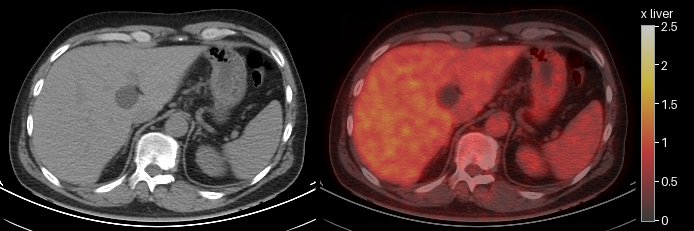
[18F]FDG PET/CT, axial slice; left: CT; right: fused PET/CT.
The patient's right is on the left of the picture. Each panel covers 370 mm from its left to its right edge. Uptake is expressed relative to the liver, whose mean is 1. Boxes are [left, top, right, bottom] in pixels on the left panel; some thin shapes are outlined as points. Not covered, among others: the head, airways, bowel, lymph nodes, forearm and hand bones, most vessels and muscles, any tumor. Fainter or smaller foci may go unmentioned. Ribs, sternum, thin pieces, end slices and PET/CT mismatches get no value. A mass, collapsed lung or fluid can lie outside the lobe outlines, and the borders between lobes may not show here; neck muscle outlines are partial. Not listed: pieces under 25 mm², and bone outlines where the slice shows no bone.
Abdominal level.
Anatomy and uptake:
- Left adrenal gland: [195, 126, 204, 135]
- Right adrenal gland: [124, 126, 135, 146]
- Left kidney: [196, 145, 223, 175]
- Liver: [33, 43, 205, 184]; mean uptake on this slice 1.0 times the whole liver's mean
- Spleen: [223, 100, 282, 178]; mean uptake 0.7 times the liver's
- Stomach: [205, 45, 246, 120]; mean uptake 0.6 times the liver's
- Aorta: [165, 115, 187, 137]; mean uptake 0.8 times the liver's
- Inferior vena cava: [131, 107, 157, 123]; mean uptake 0.7 times the liver's
- Left deep back muscles: [155, 185, 204, 209]; mean uptake 0.3 times the liver's
- Right deep back muscles: [99, 184, 147, 203]; mean uptake 0.3 times the liver's
- Vertebra: [129, 133, 176, 190]; mean uptake 0.8 times the liver's
- Right ribs: [51, 46, 67, 60] and [34, 80, 42, 95] and [27, 116, 31, 134] and [41, 168, 58, 185] and [95, 180, 121, 192]
- Left ribs: [271, 49, 283, 65] and [287, 86, 291, 101] and [283, 125, 291, 140] and [252, 167, 270, 183] and [201, 192, 222, 198]